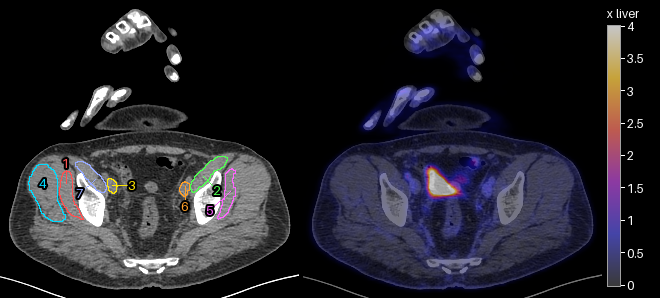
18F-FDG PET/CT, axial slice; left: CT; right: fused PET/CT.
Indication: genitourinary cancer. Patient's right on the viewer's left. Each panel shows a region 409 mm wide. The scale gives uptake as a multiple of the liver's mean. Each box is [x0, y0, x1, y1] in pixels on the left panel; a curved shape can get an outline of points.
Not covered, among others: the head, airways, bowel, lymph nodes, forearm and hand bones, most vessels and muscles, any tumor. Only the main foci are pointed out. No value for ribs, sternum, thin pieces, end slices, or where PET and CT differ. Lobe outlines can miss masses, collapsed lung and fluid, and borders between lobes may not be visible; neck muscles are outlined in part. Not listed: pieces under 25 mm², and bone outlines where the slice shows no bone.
The slice passes through the pelvis.
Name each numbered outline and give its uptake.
1: right gluteus minimus, about 0.2 x liver
2: left iliopsoas muscle, about 0.3 x liver
3: right external iliac vein, about 0.7 x liver
4: right gluteus medius, about 0.2 x liver
5: left gluteus minimus, about 0.2 x liver
6: left external iliac vein
7: right iliopsoas muscle, about 0.3 x liver
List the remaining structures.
Left external iliac artery: [186, 175, 192, 182]
Right external iliac artery: [102, 172, 107, 179]
Left gluteus maximus: [179, 220, 264, 271]; about 0.2 x liver
Right gluteus maximus: [33, 217, 124, 276]; about 0.2 x liver
Left gluteus medius: [215, 164, 266, 228]; about 0.2 x liver
Left iliac bone: [194, 171, 220, 224]; about 0.1 x liver
Right iliac bone: [77, 173, 104, 226]; about 0.1 x liver
Sacrum: [124, 258, 178, 273]; about 0.2 x liver
There is increased uptake at [124, 167, 155, 196] (peak above the display maximum of 4 x liver).